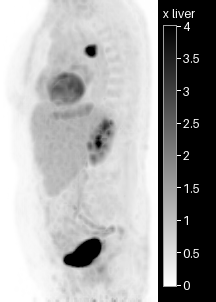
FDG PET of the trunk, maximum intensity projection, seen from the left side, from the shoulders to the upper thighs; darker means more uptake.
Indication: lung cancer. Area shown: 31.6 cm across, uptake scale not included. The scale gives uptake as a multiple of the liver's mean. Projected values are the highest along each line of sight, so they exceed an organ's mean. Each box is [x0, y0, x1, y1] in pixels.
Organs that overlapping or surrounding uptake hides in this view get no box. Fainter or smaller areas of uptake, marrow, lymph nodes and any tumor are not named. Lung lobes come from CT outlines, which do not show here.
The heart is at [34, 61, 91, 110], up to 2.9 x liver. The liver is at [30, 101, 117, 202], around 1.1 on the scale as projected. The bladder is at [61, 236, 104, 267], peak above the display maximum of 4 x liver. Kidney region [84, 114, 118, 167]: peak above the display maximum of 4 x liver.
Focal uptake at the level of the chest, at [83, 44, 98, 57]: peak above the display maximum of 4 x liver.